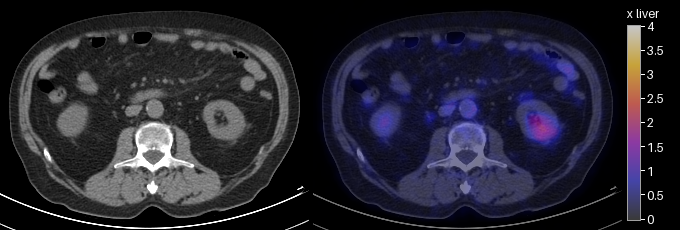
[18F]FDG PET/CT, axial slice; CT on the left, PET fused with CT on the right.
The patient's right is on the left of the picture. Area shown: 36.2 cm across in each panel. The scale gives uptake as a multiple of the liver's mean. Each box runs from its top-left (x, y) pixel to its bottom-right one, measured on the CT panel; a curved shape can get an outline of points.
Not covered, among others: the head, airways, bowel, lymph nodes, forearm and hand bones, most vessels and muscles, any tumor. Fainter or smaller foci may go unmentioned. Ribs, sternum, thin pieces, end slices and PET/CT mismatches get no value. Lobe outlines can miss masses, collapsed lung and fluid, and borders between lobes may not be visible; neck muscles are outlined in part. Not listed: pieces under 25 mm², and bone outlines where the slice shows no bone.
Abdominal level.
Anatomy and uptake:
Left kidney: (202, 100) to (244, 140); mean uptake 1.0 times the liver's
Right kidney: (56, 103) to (87, 136)
Aorta: (146, 100) to (163, 118); mean uptake 0.7 times the liver's
Inferior vena cava: (126, 105) to (141, 115)
Left deep back muscles: (159, 167) to (217, 201); mean uptake 0.2 times the liver's
Right deep back muscles: (88, 169) to (147, 202); mean uptake 0.3 times the liver's
Left psoas: (175, 130) to (190, 157); mean uptake 0.2 times the liver's
Right psoas: (117, 129) to (131, 157); mean uptake 0.3 times the liver's
Vertebrae (parts of two levels): outline (150, 123) (162, 124) (169, 129) (172, 137) (169, 154) (174, 159) (190, 163) (191, 167) (182, 164) (161, 165) (151, 170) (143, 165) (114, 166) (136, 156) (136, 133) (142, 126) and (148, 183) to (156, 192); mean uptake 0.5 times the liver's
Right rib: (44, 149) to (49, 160)